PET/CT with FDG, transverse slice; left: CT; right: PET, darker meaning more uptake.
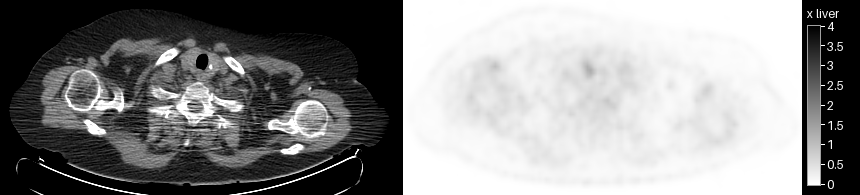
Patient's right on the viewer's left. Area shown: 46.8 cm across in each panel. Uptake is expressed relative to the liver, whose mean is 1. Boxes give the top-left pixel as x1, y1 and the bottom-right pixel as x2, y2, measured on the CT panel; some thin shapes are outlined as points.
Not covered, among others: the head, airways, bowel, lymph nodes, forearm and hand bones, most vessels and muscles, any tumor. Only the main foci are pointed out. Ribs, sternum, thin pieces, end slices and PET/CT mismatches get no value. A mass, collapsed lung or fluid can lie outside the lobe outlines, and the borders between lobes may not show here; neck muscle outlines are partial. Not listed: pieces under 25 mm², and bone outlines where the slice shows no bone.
The slice passes through the thoracic inlet.
Left thyroid lobe: x1=203 y1=50 x2=220 y2=74. Right thyroid lobe at x1=182 y1=49 x2=202 y2=68. The left deep back muscles are at x1=195 y1=121 x2=216 y2=144, mean uptake 0.3 times the liver's. Right deep back muscles x1=164 y1=116 x2=185 y2=141: mean uptake 0.4 times the liver's. The left clavicle is at x1=226 y1=58 x2=243 y2=73. The right clavicle is at x1=157 y1=49 x2=176 y2=64. Left humerus, x1=292 y1=100 x2=326 y2=138, mean uptake 0.3 times the liver's. Right humerus x1=65 y1=70 x2=101 y2=110: mean uptake 0.4 times the liver's. Left scapula: x1=268 y1=117 x2=297 y2=133 and x1=282 y1=144 x2=303 y2=153. Right scapula: x1=93 y1=94 x2=124 y2=111 and x1=84 y1=120 x2=103 y2=133. Vertebrae (parts of three levels) at x1=186 y1=82 x2=208 y2=94 and x1=177 y1=93 x2=215 y2=124 and x1=166 y1=111 x2=177 y2=117 and x1=215 y1=120 x2=220 y2=127. Right ribs at x1=152 y1=87 x2=180 y2=98 and x1=151 y1=103 x2=174 y2=113. Left ribs at outline 212,94 220,100 236,101 241,105 241,108 236,111 231,111 226,106 211,99 and x1=217 y1=115 x2=230 y2=127.